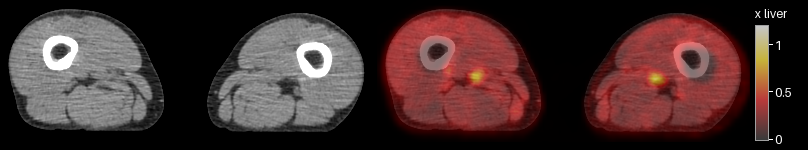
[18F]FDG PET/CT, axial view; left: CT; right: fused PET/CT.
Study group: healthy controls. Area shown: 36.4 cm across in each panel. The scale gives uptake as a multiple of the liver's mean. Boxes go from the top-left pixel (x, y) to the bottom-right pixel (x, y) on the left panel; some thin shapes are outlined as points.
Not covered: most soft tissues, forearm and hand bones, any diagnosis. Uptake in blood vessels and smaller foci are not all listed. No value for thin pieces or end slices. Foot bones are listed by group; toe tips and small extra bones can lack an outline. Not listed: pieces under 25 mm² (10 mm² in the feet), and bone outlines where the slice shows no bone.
Thighs.
[{"structure": "left femur", "location": "(297, 42) to (331, 77)", "uptake": "about 0.1 x liver"}, {"structure": "right femur", "location": "(43, 35) to (77, 70)", "uptake": "about 0.1 x liver"}]